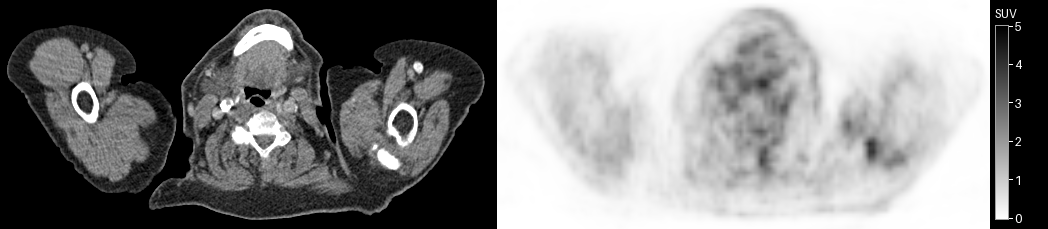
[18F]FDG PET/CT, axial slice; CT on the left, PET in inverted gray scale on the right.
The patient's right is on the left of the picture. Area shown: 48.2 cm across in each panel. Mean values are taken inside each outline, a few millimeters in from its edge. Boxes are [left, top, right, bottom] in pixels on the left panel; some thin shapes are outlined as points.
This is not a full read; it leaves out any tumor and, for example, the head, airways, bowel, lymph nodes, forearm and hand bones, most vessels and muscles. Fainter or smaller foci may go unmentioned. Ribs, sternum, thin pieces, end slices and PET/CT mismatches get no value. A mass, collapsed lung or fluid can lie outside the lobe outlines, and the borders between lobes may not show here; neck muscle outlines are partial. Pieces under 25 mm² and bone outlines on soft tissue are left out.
Level of the middle cervical spine.
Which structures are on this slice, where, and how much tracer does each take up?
The left humerus is at [387, 102, 417, 146], SUVmean about 0.9. Right humerus [72, 81, 98, 123]: SUVmean about 0.8. The left scapula is at [377, 150, 400, 169]. Cervical vertebrae (parts of two levels): [252, 112, 274, 125] and outline 251,119 258,128 271,128 275,122 279,123 279,131 287,131 290,139 272,147 267,156 261,156 250,142 246,144 232,139 237,126 246,132 251,131 248,124.
Focal uptake at the level of the middle of the neck, near the midline, in front of the spine, at [260, 79, 270, 87]: peak SUV 4.0 in this picture. Focal uptake in the left arm or shoulder, at [371, 141, 377, 156]: peak SUV 4.0 in this picture.